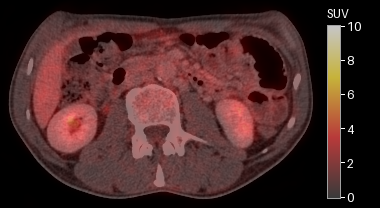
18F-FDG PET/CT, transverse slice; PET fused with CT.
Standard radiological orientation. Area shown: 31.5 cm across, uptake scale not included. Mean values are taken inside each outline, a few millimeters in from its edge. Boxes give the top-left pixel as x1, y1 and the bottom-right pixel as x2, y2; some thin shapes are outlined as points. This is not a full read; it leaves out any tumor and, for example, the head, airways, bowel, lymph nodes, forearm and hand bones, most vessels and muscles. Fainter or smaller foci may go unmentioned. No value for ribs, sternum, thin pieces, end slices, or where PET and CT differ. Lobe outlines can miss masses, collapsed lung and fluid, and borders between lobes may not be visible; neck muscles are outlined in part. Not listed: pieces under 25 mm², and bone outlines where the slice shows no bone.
Abdominal level.
Outlined structures:
- Gallbladder: x1=63 y1=42 x2=78 y2=55
- Left kidney: x1=216 y1=99 x2=252 y2=146; SUVmean about 2.7
- Right kidney: x1=48 y1=104 x2=96 y2=152; SUVmean about 2.6
- Liver: x1=32 y1=44 x2=61 y2=126; SUVmean about 2.6
- Aorta: x1=156 y1=61 x2=176 y2=80; SUVmean about 2.0
- Inferior vena cava: x1=128 y1=72 x2=152 y2=85
- Left deep back muscles: x1=168 y1=147 x2=238 y2=189; SUVmean about 0.8
- Right deep back muscles: x1=79 y1=150 x2=153 y2=191; SUVmean about 0.8
- Left psoas: x1=183 y1=94 x2=217 y2=136; SUVmean about 1.0
- Right psoas: x1=102 y1=101 x2=125 y2=142; SUVmean about 1.1
- Vertebrae (parts of two levels): x1=126 y1=84 x2=207 y2=157 and x1=140 y1=142 x2=152 y2=155 and x1=163 y1=142 x2=173 y2=154 and x1=154 y1=166 x2=162 y2=185; SUVmean about 1.9
- Right rib: x1=28 y1=58 x2=31 y2=71
- Left ribs: x1=294 y1=75 x2=299 y2=86 and x1=288 y1=118 x2=293 y2=126
On PET there is increased uptake at x1=68 y1=118 x2=74 y2=123, in or next to the right kidney (peak SUV 4.7 in this picture).